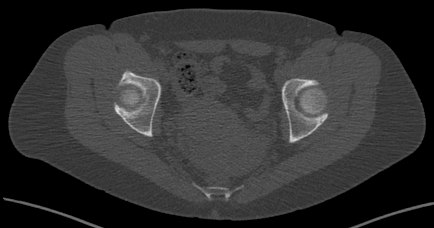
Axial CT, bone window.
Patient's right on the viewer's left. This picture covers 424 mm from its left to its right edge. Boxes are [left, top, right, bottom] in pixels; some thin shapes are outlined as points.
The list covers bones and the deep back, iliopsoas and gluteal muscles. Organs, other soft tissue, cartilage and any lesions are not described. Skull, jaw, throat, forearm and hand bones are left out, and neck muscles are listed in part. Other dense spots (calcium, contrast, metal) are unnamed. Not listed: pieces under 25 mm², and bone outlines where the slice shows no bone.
Pelvic level.
[{"structure": "left ilium and acetabulum", "location": "[282, 78, 327, 141]"}, {"structure": "right ilium and acetabulum", "location": "[115, 69, 161, 135]"}, {"structure": "coccyx or lowest sacrum", "location": "[199, 187, 231, 198]"}, {"structure": "left femur", "location": "[298, 87, 329, 114]"}, {"structure": "right femur", "location": "[119, 88, 138, 105]"}, {"structure": "left gluteus maximus", "location": "outline 369,107 370,125 353,148 281,188 245,197 245,190 263,173 335,135"}, {"structure": "right gluteus maximus", "location": "outline 69,104 88,121 151,153 176,170 193,187 194,197 180,197 86,146 69,129"}, {"structure": "left gluteus medius", "location": "[343, 56, 376, 125]"}, {"structure": "right gluteus medius", "location": "[65, 46, 97, 121]"}, {"structure": "left gluteus minimus", "location": "[329, 75, 348, 123]"}, {"structure": "right gluteus minimus", "location": "[94, 67, 119, 121]"}, {"structure": "left iliopsoas", "location": "[286, 46, 327, 77]"}, {"structure": "right iliopsoas", "location": "[120, 43, 158, 77]"}]